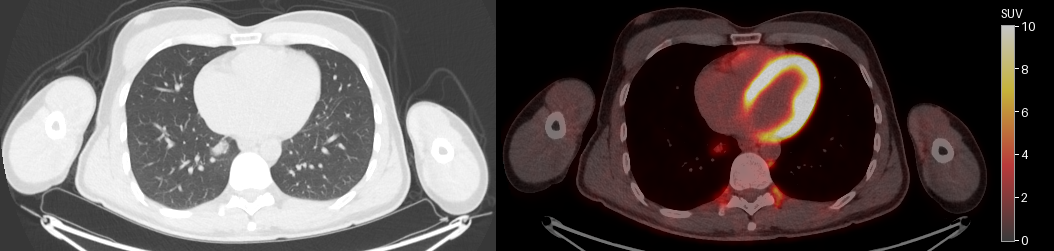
18F-FDG PET/CT, transverse slice (lung window); CT on the left, PET fused with CT on the right.
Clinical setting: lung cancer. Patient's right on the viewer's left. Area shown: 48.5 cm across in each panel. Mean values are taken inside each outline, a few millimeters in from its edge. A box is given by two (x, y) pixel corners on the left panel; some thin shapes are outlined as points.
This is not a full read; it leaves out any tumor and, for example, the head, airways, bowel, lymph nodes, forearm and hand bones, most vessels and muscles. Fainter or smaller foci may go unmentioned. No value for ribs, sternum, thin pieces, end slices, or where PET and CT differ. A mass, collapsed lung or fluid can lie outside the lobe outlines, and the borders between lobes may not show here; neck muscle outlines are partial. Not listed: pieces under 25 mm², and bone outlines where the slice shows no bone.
The slice passes through the chest.
[{"structure": "lower lobe of the left lung", "location": "(271, 96)-(374, 199)", "uptake": "mean SUV 0.4"}, {"structure": "lower lobe of the right lung", "location": "(126, 108)-(239, 209)", "uptake": "mean SUV 0.5 away from the focus"}, {"structure": "middle lobe of the right lung", "location": "(126, 43)-(234, 115)", "uptake": "mean SUV 0.3"}, {"structure": "upper lobe of the left lung", "location": "(291, 43)-(370, 108)", "uptake": "mean SUV 0.3"}, {"structure": "heart muscle", "location": "outline (292, 57) (312, 59) (319, 69) (321, 84) (314, 109) (305, 123) (291, 133) (282, 134) (276, 129) (293, 123) (309, 102) (314, 86) (311, 68) (303, 62) (293, 63) (250, 105) (247, 97) (272, 68)", "uptake": "above the display maximum of SUV 10"}, {"structure": "left atrium", "location": "(234, 109)-(274, 135)", "uptake": "mean SUV 2.1"}, {"structure": "right atrium", "location": "(194, 71)-(245, 130)", "uptake": "mean SUV 1.4"}, {"structure": "left ventricle", "location": "(251, 63)-(313, 128)", "uptake": "mean SUV 4.1"}, {"structure": "right ventricle", "location": "(225, 48)-(291, 98)", "uptake": "mean SUV 3.0"}, {"structure": "aorta", "location": "(260, 139)-(280, 161)", "uptake": "mean SUV 1.9"}, {"structure": "left paraspinal muscles", "location": "(257, 206)-(317, 228)", "uptake": "mean SUV 0.8"}, {"structure": "right paraspinal muscles", "location": "(199, 210)-(246, 230)", "uptake": "mean SUV 0.8"}, {"structure": "left humerus", "location": "(432, 138)-(453, 162)", "uptake": "mean SUV 0.3"}, {"structure": "right humerus", "location": "(45, 111)-(65, 138)", "uptake": "mean SUV 0.3"}, {"structure": "sternum", "location": "(231, 33)-(261, 44)"}, {"structure": "vertebrae (parts of two levels)", "location": "(230, 154)-(270, 190) and (218, 197)-(273, 214) and (248, 222)-(254, 229)", "uptake": "mean SUV 1.3"}, {"structure": "right ribs", "location": "(147, 43)-(166, 57) and (120, 85)-(128, 106) and (120, 124)-(125, 141) and (123, 154)-(129, 173) and (132, 185)-(146, 205) and (162, 210)-(190, 217)"}, {"structure": "left ribs", "location": "(362, 69)-(371, 86) and (375, 108)-(380, 122) and (374, 136)-(378, 150) and (367, 162)-(374, 177) and (330, 193)-(353, 208)"}]
There is a focus of increased uptake in the chest, left of the midline, next to the lower lobe of the left lung and the left paraspinal muscles (SUV up to 5.9 here), at (271, 185)-(284, 207). Focal uptake in the chest, left of the midline, next to the lower lobe of the left lung and the spine, at (266, 161)-(273, 167): SUV up to 4.9 here. A focus of increased uptake lies in the chest, right of the midline, next to the lower lobe of the right lung and the spine, at (216, 187)-(229, 205); SUV up to 3.9 here. Focal uptake at the edge of the lower lobe of the right lung, at (214, 145)-(223, 151): SUV up to 3.2 here. Uptake next to a vertebra can come from degenerative change or muscle, though infection, inflammation or a tumor can look alike.